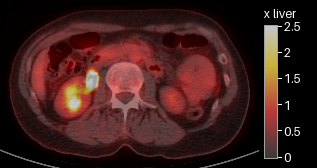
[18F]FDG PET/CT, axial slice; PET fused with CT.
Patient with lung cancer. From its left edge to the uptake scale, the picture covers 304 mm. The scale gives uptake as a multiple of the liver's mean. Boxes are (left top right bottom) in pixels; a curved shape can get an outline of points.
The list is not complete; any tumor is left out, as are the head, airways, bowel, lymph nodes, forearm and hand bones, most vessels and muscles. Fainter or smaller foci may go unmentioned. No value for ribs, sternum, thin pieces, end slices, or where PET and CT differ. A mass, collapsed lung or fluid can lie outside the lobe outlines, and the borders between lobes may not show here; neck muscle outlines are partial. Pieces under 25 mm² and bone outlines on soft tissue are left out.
The slice passes through the abdomen.
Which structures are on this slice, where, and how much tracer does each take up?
Anatomy and uptake:
Left kidney: (159 86 184 112)
Right kidney: (54 76 89 117); mean uptake 1.5 times the liver's
Liver: (31 50 46 99); mean uptake on this slice 0.8 times the whole liver's mean
Aorta: (127 48 142 61)
Left deep back muscles: (129 110 179 143); mean uptake 0.2 times the liver's
Right deep back muscles: (68 111 121 143); mean uptake 0.3 times the liver's
Left psoas: (144 74 154 99)
Right psoas: (95 75 105 101)
Vertebra: (106 63 153 120); mean uptake 0.6 times the liver's
Increased uptake in or close to the right kidney lies at (68 91 79 108) and (86 71 98 89); brightest of these: peak above 2.5 times the liver's mean, the top of the scale.